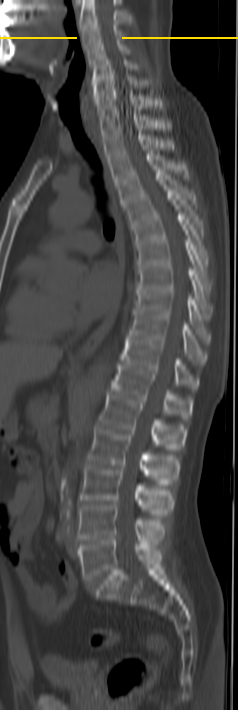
The yellow line on this side view shows where the following axial slice lies.
The slice is at C3.
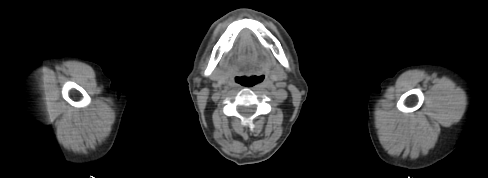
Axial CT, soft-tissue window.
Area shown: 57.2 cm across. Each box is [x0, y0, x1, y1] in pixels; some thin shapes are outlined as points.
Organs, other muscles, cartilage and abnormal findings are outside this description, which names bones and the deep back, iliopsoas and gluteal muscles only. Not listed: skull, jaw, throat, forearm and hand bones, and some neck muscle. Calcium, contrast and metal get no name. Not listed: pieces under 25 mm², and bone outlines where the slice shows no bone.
Labeled structures:
- C3 vertebra: outline 246,88 256,95 260,104 264,96 269,99 263,102 269,106 269,111 256,115 251,120 251,129 239,117 224,112 228,104 224,101 236,97
- Left humerus: [397, 89, 423, 112]
- Right humerus: [63, 82, 89, 107]